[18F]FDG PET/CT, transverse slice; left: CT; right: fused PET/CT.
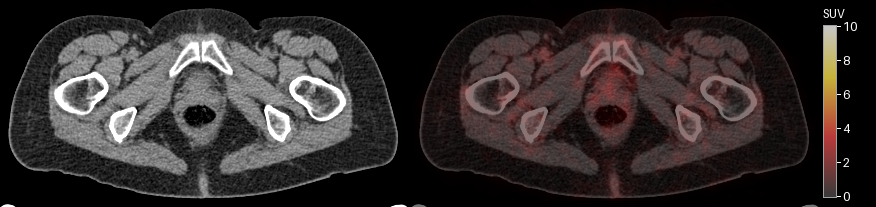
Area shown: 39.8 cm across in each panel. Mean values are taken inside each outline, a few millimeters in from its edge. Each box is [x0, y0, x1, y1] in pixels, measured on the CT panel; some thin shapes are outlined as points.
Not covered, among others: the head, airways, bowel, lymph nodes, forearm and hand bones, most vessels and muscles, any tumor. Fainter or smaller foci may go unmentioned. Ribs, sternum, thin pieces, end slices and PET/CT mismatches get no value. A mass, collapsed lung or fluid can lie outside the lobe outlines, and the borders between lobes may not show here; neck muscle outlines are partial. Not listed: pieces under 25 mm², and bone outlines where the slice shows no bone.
Pelvis.
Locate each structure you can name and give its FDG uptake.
On this slice:
Left gluteus maximus: outline 336,120 346,120 347,133 332,144 287,161 235,173 225,172 225,159 241,149 283,145 308,126 326,125; SUVmean about 0.5
Right gluteus maximus: outline 57,113 93,126 116,143 158,146 177,157 183,169 170,172 153,165 122,161 74,144 56,132 53,117; SUVmean about 0.5
Left iliopsoas: [279, 57, 301, 75]; SUVmean about 0.5
Right iliopsoas: [99, 57, 121, 78]; SUVmean about 0.5
Left ischium: [264, 105, 289, 141]; SUVmean about 0.8
Left pubic bone: [202, 37, 232, 73]; SUVmean about 1.0
Right ischium: [110, 108, 135, 141]; SUVmean about 0.8
Right pubic bone: [170, 40, 198, 76]; SUVmean about 1.1
Left femur: [289, 75, 345, 120]; SUVmean about 0.5
Right femur: [55, 72, 108, 114]; SUVmean about 0.5